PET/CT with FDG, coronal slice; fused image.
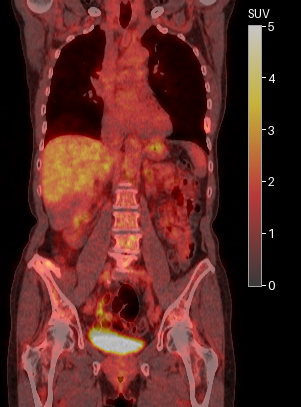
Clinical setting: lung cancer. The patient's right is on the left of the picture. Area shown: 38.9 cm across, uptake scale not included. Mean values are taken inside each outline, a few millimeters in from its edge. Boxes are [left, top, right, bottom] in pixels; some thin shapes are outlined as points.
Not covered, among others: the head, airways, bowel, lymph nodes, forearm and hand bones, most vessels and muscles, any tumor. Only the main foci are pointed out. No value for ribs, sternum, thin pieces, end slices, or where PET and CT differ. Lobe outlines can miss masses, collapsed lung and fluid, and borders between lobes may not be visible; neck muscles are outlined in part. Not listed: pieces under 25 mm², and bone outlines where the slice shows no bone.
The plane lies in the middle of the trunk.
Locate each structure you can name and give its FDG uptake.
Anatomy and uptake:
- Left adrenal gland: [143, 161, 150, 175]
- Urinary bladder: [92, 336, 141, 353]; peak above SUV 5, the top of the scale
- Right kidney: [62, 221, 85, 248]
- Liver: [41, 135, 108, 230] and [113, 154, 117, 158]; SUVmean 2.4
- Left lower lobe: [170, 92, 207, 151]; SUVmean 0.4, well below the liver
- Right lower lobe: [45, 107, 100, 143]; SUVmean 0.7, well below the liver
- Right middle lobe: [46, 84, 102, 117]; SUVmean 0.5, well below the liver
- Left upper lobe: [141, 26, 204, 115]; SUVmean 0.5, well below the liver
- Right upper lobe: [51, 26, 105, 89]; SUVmean 0.5, well below the liver
- Pancreas: [158, 163, 174, 177]; SUVmean 1.8, below the liver
- Spleen: [179, 143, 205, 177]; SUVmean 1.5, below the liver
- Stomach: [146, 144, 168, 158]; SUVmean 2.1, similar to the liver
- Left thyroid lobe: [130, 0, 136, 22]
- Right thyroid lobe: [114, 0, 119, 16]
- Myocardium: outline 153,105 163,109 171,118 171,132 161,140 146,140 137,134 137,131 141,131 145,135 158,135 165,130 165,120 153,110; SUVmean 1.4, below the liver
- Left atrium: [114, 94, 150, 128]; SUVmean 1.7, below the liver
- Right atrium: [102, 113, 125, 136]; SUVmean 1.4, below the liver
- Left ventricle: [139, 109, 164, 134]; SUVmean 1.5, below the liver
- Aorta: [123, 143, 140, 175] and [120, 47, 148, 65]; SUVmean 1.9, below the liver
- Left iliac artery: [140, 270, 149, 280]
- Left external iliac artery: [155, 306, 160, 312]
- Right iliac artery: [87, 296, 92, 305] and [98, 278, 101, 280]
- Left iliac vein: [129, 270, 140, 282]
- Left external iliac vein: [150, 311, 158, 322]
- Right iliac vein: [100, 263, 110, 280]
- Right external iliac vein: [84, 302, 91, 312]
- Inferior vena cava: [96, 128, 122, 185]; SUVmean 2.1, similar to the liver
- Pulmonary artery: [117, 66, 146, 83]; SUVmean 1.8, below the liver
- Left gluteus medius: [201, 272, 220, 338]; SUVmean 0.8
- Right gluteus medius: [16, 270, 38, 344]; SUVmean 0.8
- Left gluteus minimus: [190, 287, 206, 340]; SUVmean 1.0
- Right gluteus minimus: outline 39,279 42,279 46,285 51,305 47,322 31,340 42,314 42,293; SUVmean 0.8
- Left iliopsoas: outline 143,210 146,210 148,214 152,230 164,255 169,282 173,283 186,272 192,270 185,288 168,305 160,303 153,290 153,285 144,263 143,229 140,222 140,214; SUVmean 1.0
- Right iliopsoas: [56, 206, 110, 303]; SUVmean 1.0
- Left ilium and acetabulum: outline 203,259 208,259 213,266 213,271 210,269 197,281 191,294 187,309 191,327 189,329 173,329 168,335 165,333 161,339 162,348 158,350 156,348 158,332 165,309 183,292 196,266; SUVmean 1.3
- Left inferior pubic (ischiopubic) ramus: [139, 362, 148, 376]
- Right ilium and acetabulum: outline 34,253 40,255 43,259 47,259 58,268 59,277 53,271 50,272 50,275 59,290 70,300 70,303 75,308 83,343 82,348 78,346 78,338 67,329 50,327 48,323 52,314 52,304 47,285 35,268 32,265 27,265; SUVmean 1.6
- Right inferior pubic (ischiopubic) ramus: [92, 362, 99, 374]
- Left clavicle: [151, 6, 162, 18]; SUVmean 0.7
- Right clavicle: [89, 8, 99, 16]
- Left femur: [166, 326, 216, 406]; SUVmean 0.9
- Right femur: [21, 324, 73, 406]; SUVmean 0.9
- Left humerus: [199, 0, 215, 5]
- Right humerus: [27, 0, 52, 12]; SUVmean 0.6
- Vertebrae (parts of five levels): [118, 180, 130, 185] and [113, 189, 138, 207] and [112, 212, 138, 230] and [113, 234, 140, 252] and [109, 253, 136, 271]; SUVmean 2.1
- Right ribs: [83, 26, 92, 33] and [66, 36, 73, 42] and [55, 51, 59, 57] and [48, 69, 52, 78] and [45, 88, 49, 95] and [41, 105, 44, 115] and [42, 122, 45, 132] and [39, 139, 42, 149] and [36, 158, 40, 168] and [37, 184, 40, 194]
- Left ribs: [156, 24, 166, 33] and [177, 34, 183, 40] and [193, 49, 197, 55] and [201, 66, 205, 74] and [205, 83, 208, 91] and [207, 99, 210, 108] and [203, 118, 209, 132] and [206, 137, 210, 149] and [209, 159, 211, 170] and [207, 186, 211, 196]